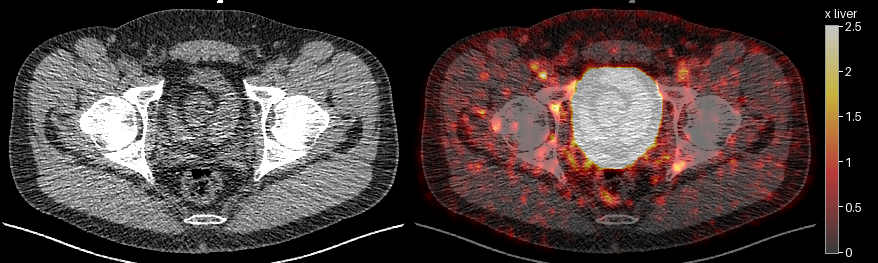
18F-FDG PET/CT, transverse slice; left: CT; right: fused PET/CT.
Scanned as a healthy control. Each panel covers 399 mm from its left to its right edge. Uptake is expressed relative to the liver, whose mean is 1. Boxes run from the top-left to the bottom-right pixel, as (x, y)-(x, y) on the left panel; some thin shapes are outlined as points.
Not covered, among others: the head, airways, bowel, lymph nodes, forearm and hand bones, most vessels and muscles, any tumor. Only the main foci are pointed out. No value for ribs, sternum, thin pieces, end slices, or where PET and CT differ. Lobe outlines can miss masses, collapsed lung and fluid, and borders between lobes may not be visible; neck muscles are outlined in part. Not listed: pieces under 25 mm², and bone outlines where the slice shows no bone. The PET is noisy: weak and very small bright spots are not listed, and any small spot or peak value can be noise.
The slice passes through the pelvis.
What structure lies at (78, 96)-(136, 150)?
Right femur, mean uptake 0.2 times the liver's.
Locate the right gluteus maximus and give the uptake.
At (39, 155)-(176, 233); mean uptake 0.2 times the liver's.
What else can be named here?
Left femoral artery: (277, 58)-(287, 68)
Left hip bone around the acetabulum: outline (245, 81) (251, 86) (284, 90) (284, 100) (278, 106) (270, 107) (270, 123) (285, 143) (302, 146) (305, 150) (298, 159) (269, 169) (258, 180) (254, 179) (254, 174) (262, 163) (265, 146) (262, 112) (248, 96); mean uptake 0.5 times the liver's
Left femur: (271, 95)-(329, 149); mean uptake 0.1 times the liver's
Left femoral vein: (263, 63)-(278, 79)
Right femoral artery: (117, 60)-(127, 68)
Coccyx or lowest sacrum: (188, 215)-(224, 225)
Urinary bladder: (188, 69)-(240, 131) and (168, 108)-(179, 129); peak over 2.5 x liver, where the scale ends
Right iliopsoas: (89, 58)-(119, 86); mean uptake 0.2 times the liver's
Right femoral vein: (126, 61)-(141, 76)
Right gluteus medius: (28, 83)-(61, 156); mean uptake 0.3 times the liver's
Right gluteus minimus: outline (57, 113) (61, 117) (62, 125) (68, 136) (73, 138) (84, 151) (66, 145) (57, 137) (52, 126) (52, 120)
Left iliopsoas: (283, 57)-(319, 89); mean uptake 0.3 times the liver's
Left gluteus maximus: (231, 152)-(370, 231); mean uptake 0.2 times the liver's
Left gluteus medius: (340, 112)-(370, 157); mean uptake 0.2 times the liver's
Right hip bone around the acetabulum: outline (160, 81) (161, 94) (151, 104) (147, 115) (144, 159) (150, 177) (146, 179) (135, 169) (112, 162) (103, 154) (108, 147) (121, 146) (128, 139) (134, 123) (131, 109) (120, 99) (123, 99) (123, 93) (132, 87) (153, 86); mean uptake 0.6 times the liver's
Left gluteus minimus: outline (339, 92) (344, 95) (347, 103) (350, 123) (338, 142) (328, 146) (326, 144) (336, 131) (339, 120)
Increased uptake in or close to the urinary bladder lies at (159, 67)-(249, 167); peak over 2.5 x liver, where the scale ends. The bladder's area of uptake on PET is larger than its outline on the CT.